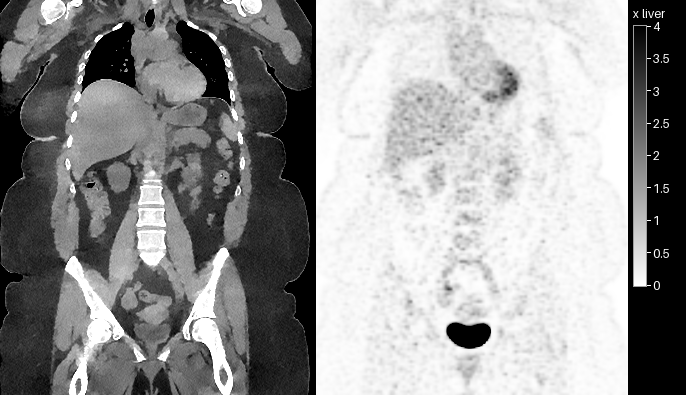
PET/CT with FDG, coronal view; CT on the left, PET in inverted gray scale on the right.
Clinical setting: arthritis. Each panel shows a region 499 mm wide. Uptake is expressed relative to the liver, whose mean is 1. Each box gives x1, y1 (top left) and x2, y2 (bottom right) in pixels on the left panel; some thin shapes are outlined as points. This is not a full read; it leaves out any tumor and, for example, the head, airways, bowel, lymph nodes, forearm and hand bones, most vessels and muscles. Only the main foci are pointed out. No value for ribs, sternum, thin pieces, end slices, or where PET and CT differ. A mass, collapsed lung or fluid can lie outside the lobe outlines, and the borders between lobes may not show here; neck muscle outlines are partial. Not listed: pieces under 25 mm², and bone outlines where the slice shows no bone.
The plane lies in the middle of the trunk.
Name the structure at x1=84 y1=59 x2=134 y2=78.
Right middle lobe, mean uptake 0.3 times the liver's.
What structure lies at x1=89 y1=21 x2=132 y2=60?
Right upper lobe, mean uptake 0.2 times the liver's.
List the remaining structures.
Left femur: x1=193 y1=317 x2=232 y2=394; mean uptake 0.3 times the liver's
Right hip bone: outline 71,256 74,256 78,261 83,278 111,312 120,328 137,344 139,351 145,358 140,360 136,358 133,347 130,346 125,336 115,339 112,335 112,329 103,321 91,319 91,307 88,305 81,287 77,280 65,271 66,262; mean uptake 0.5 times the liver's
Right humerus: x1=41 y1=0 x2=65 y2=23; mean uptake 0.4 times the liver's
Left ventricle: x1=167 y1=70 x2=196 y2=95; mean uptake 1.6 times the liver's
Liver: x1=70 y1=77 x2=145 y2=179 and x1=149 y1=111 x2=155 y2=124; mean uptake on this slice 0.9 times the whole liver's mean
Vertebrae (parts of five levels): x1=144 y1=171 x2=158 y2=180 and x1=138 y1=185 x2=163 y2=203 and x1=136 y1=209 x2=165 y2=224 and x1=138 y1=230 x2=165 y2=248 and x1=140 y1=252 x2=163 y2=264; mean uptake 0.7 times the liver's
Right scapula: x1=65 y1=0 x2=80 y2=16
Inferior vena cava: outline 155,90 155,98 151,104 151,114 148,115 148,138 150,140 146,148 139,155 135,155 133,151 135,150 135,140 143,129 146,118 145,104 141,91 150,95; mean uptake 0.7 times the liver's
Right kidney: x1=107 y1=162 x2=129 y2=190; mean uptake 1.0 times the liver's
Pancreas: x1=175 y1=126 x2=209 y2=146; mean uptake 0.5 times the liver's
Myocardium: outline 183,65 193,65 201,72 205,81 204,90 196,98 187,101 171,101 166,98 165,91 168,91 171,95 182,96 189,95 197,88 197,76 192,71 180,69; mean uptake 1.7 times the liver's
Left humerus: x1=241 y1=0 x2=261 y2=13; mean uptake 0.5 times the liver's
Aorta: x1=152 y1=124 x2=165 y2=163 and x1=144 y1=30 x2=167 y2=49; mean uptake 0.8 times the liver's
Left scapula: x1=224 y1=0 x2=244 y2=14
Right ribs: x1=112 y1=24 x2=121 y2=30 and x1=94 y1=35 x2=101 y2=41 and x1=84 y1=50 x2=90 y2=58 and x1=79 y1=62 x2=84 y2=70 and x1=77 y1=76 x2=81 y2=83 and x1=74 y1=91 x2=79 y2=101 and x1=71 y1=111 x2=76 y2=120 and x1=68 y1=135 x2=71 y2=146 and x1=65 y1=159 x2=69 y2=168 and x1=70 y1=182 x2=75 y2=193
Right gluteus minimus: x1=74 y1=282 x2=86 y2=323; mean uptake 0.2 times the liver's
Left kidney: x1=183 y1=156 x2=199 y2=174
Right gluteus medius: x1=54 y1=275 x2=74 y2=338; mean uptake 0.2 times the liver's
Left upper lobe: x1=177 y1=21 x2=229 y2=95; mean uptake 0.2 times the liver's
Left adrenal gland: x1=168 y1=141 x2=173 y2=151
Right atrium: x1=138 y1=76 x2=153 y2=93; mean uptake 0.6 times the liver's
Right iliopsoas: outline 131,202 135,207 133,261 128,275 117,287 111,304 106,305 89,284 84,267 91,267 105,279 108,278 110,275 110,251; mean uptake 0.2 times the liver's
Right femur: outline 96,319 106,321 111,334 106,340 98,341 86,351 86,388 84,394 69,394 70,382 89,343 88,325 90,321; mean uptake 0.2 times the liver's
Left iliac vein: outline 164,256 170,261 179,279 182,287 181,298 176,295 167,271 160,264 160,260; mean uptake 0.8 times the liver's
Left gluteus medius: x1=220 y1=259 x2=243 y2=333; mean uptake 0.3 times the liver's
Right iliac vein: x1=127 y1=252 x2=135 y2=279
Left ilium and acetabulum: outline 222,247 228,250 229,255 221,267 220,275 215,285 212,304 214,316 211,319 205,318 198,320 195,324 190,324 188,329 190,336 189,339 186,339 182,335 182,327 193,309 194,302 210,280 214,268 213,261; mean uptake 0.5 times the liver's
Stomach: x1=166 y1=104 x2=206 y2=125; mean uptake 0.4 times the liver's
Urinary bladder: x1=135 y1=324 x2=169 y2=343; peak above 4 times the liver's mean, the top of the scale
Left gluteus minimus: x1=214 y1=284 x2=229 y2=333; mean uptake 0.2 times the liver's
Left atrium: x1=144 y1=61 x2=178 y2=90; mean uptake 0.8 times the liver's
Left ribs: x1=188 y1=21 x2=196 y2=28 and x1=209 y1=32 x2=215 y2=39 and x1=219 y1=46 x2=225 y2=53 and x1=224 y1=59 x2=229 y2=66 and x1=228 y1=71 x2=231 y2=79 and x1=230 y1=90 x2=234 y2=100 and x1=232 y1=109 x2=236 y2=120 and x1=238 y1=132 x2=242 y2=143 and x1=240 y1=156 x2=243 y2=168 and x1=235 y1=185 x2=240 y2=195
Left iliopsoas: outline 164,189 168,189 170,192 173,204 187,232 193,273 196,274 204,265 208,264 211,267 203,289 193,299 186,293 185,286 169,256 167,222 165,218 167,204 163,195; mean uptake 0.2 times the liver's
Spleen: x1=222 y1=112 x2=235 y2=140; mean uptake 0.8 times the liver's
Pulmonary artery: x1=149 y1=41 x2=175 y2=59; mean uptake 0.8 times the liver's
Right lower lobe: outline 103,75 125,77 126,79 132,79 134,83 127,84 125,81 112,78 111,76 99,76 98,78 89,81 82,88 83,77
Left pubic bone: x1=157 y1=347 x2=168 y2=360
Left lower lobe: x1=204 y1=92 x2=229 y2=103
Further areas of uptake in the abdomen or pelvis: x1=130 y1=287 x2=134 y2=289; peak uptake 2.8 times the liver's mean.